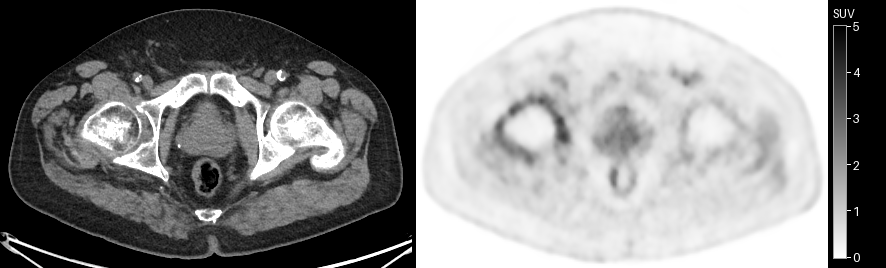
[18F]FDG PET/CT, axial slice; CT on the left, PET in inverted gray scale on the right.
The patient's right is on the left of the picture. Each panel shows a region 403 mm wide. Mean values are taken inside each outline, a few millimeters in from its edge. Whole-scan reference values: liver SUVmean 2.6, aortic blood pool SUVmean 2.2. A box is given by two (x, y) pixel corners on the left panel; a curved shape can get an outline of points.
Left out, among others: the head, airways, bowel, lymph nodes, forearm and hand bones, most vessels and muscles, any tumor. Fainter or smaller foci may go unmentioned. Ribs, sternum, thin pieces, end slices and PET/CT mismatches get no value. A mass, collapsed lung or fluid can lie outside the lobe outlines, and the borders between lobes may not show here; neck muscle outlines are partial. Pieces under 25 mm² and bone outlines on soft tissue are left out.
Pelvis.
Bladder (195, 99)-(218, 115): SUV up to 2.5 here. The left femoral artery is at (277, 71)-(286, 80). Right femoral artery at (133, 73)-(140, 81). Left femoral vein at (264, 71)-(276, 84). Right femoral vein: (142, 76)-(152, 89). Left gluteus maximus (230, 165)-(366, 233): mean SUV 0.7. The right gluteus maximus is at outline (55, 167) (109, 187) (160, 197) (182, 217) (183, 233) (177, 237) (165, 235) (67, 191) (53, 181) (51, 170), mean SUV 0.7. The right gluteus medius is at (42, 127)-(75, 166), mean SUV 0.9. Right gluteus minimus at (70, 142)-(78, 153). Left iliopsoas muscle (295, 76)-(324, 113): mean SUV 0.6. The right iliopsoas muscle is at (92, 73)-(129, 97), mean SUV 0.8. Left acetabulum, ischium and pubis outline (220, 73) (234, 76) (240, 86) (263, 104) (263, 129) (272, 132) (294, 151) (255, 179) (250, 175) (259, 157) (256, 109) (250, 101) (237, 106) (212, 92) (211, 77): mean SUV 1.1. Right pelvic bone outline (191, 74) (204, 77) (205, 89) (192, 94) (179, 106) (169, 108) (160, 119) (157, 155) (167, 173) (166, 179) (116, 162) (118, 156) (134, 150) (153, 130) (148, 117) (138, 110) (137, 105) (167, 93): mean SUV 1.3. The coccyx or lowest sacrum is at (196, 210)-(220, 221). Left femur, (270, 101)-(343, 168), mean SUV 0.5. Right femur, (80, 102)-(141, 155), mean SUV 0.6.